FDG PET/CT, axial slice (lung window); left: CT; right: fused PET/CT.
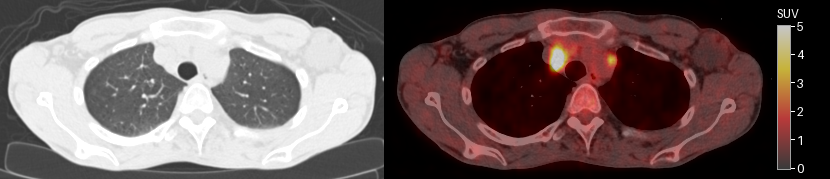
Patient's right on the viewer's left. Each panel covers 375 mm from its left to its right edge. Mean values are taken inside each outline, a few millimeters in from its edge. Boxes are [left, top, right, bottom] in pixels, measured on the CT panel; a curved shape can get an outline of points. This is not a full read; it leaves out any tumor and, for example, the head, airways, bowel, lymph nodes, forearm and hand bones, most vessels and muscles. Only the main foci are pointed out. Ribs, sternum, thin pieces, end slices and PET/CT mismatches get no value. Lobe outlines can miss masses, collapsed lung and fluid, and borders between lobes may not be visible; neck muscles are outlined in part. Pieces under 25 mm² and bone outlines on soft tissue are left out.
The slice passes through the chest.
Left upper lobe [211, 48, 300, 128]: SUVmean 0.5. Right upper lobe, [84, 42, 186, 136], SUVmean 0.5. Left deep back muscles, [205, 131, 235, 153], SUVmean 0.6. Right deep back muscles [164, 133, 193, 152]: SUVmean 0.6. Left clavicle at [218, 36, 226, 43]. Left scapula, outline 338,98 346,102 346,109 335,113 321,130 298,142 289,160 272,156 263,162 270,152 320,128, SUVmean 0.8. Right scapula, outline 41,92 51,95 54,113 65,127 83,141 108,149 117,163 97,153 85,157 76,155 73,137 55,121 46,106 38,103, SUVmean 0.9. The sternum is at [157, 17, 224, 38]. The vertebrae (parts of two levels) are at [180, 84, 211, 112] and [180, 118, 190, 121] and outline 209,119 213,119 214,123 205,133 201,147 198,147 197,139 178,123 182,121 201,125 and [165, 130, 174, 140], SUVmean 1.6. Right ribs at [113, 39, 135, 52] and [85, 59, 98, 70] and [74, 88, 83, 104] and outline 170,121 158,141 127,145 102,138 90,125 98,125 110,133 130,139 147,134. Left ribs at [247, 46, 280, 59] and [296, 69, 307, 87] and [291, 108, 304, 127].
There is a focus of increased uptake in the chest, right of the midline, next to the right upper lobe (peak above SUV 5, the top of the scale), at [161, 44, 180, 71].